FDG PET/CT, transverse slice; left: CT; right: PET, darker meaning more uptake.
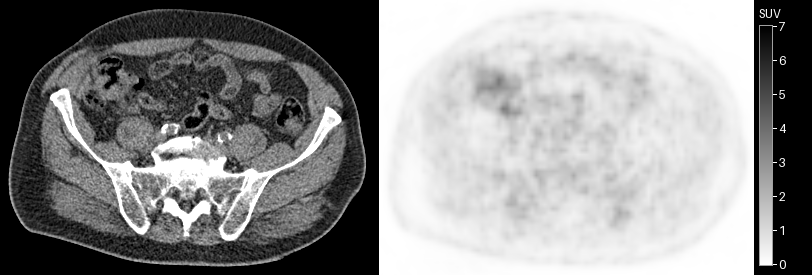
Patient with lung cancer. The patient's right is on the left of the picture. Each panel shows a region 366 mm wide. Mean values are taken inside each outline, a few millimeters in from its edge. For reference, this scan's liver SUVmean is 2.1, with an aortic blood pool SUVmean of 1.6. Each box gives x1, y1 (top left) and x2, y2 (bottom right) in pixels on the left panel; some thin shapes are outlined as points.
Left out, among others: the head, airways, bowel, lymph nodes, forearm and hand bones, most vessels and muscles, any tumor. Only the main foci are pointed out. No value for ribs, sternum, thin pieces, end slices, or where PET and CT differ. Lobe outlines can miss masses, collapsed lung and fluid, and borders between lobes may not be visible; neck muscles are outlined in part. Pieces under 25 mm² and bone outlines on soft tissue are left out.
Pelvic level.
[{"structure": "left iliac artery", "location": "x1=217 y1=132 x2=231 y2=140"}, {"structure": "right iliac artery", "location": "x1=162 y1=123 x2=178 y2=133"}, {"structure": "left iliac vein", "location": "x1=205 y1=137 x2=228 y2=154"}, {"structure": "right iliac vein", "location": "x1=152 y1=131 x2=165 y2=142"}, {"structure": "left deep back muscles", "location": "x1=194 y1=217 x2=218 y2=244", "uptake": "SUVmean about 0.7"}, {"structure": "right deep back muscles", "location": "x1=151 y1=215 x2=181 y2=241", "uptake": "SUVmean about 0.8"}, {"structure": "left gluteus maximus", "location": "x1=251 y1=197 x2=321 y2=239", "uptake": "SUVmean about 0.7"}, {"structure": "right gluteus maximus", "location": "x1=48 y1=182 x2=121 y2=233", "uptake": "SUVmean about 0.8"}, {"structure": "left gluteus medius", "location": "outline 334,134 341,135 342,153 338,167 328,181 270,210 257,208 260,197 275,178 304,165 325,147", "uptake": "SUVmean about 0.9"}, {"structure": "right gluteus medius", "location": "outline 45,118 51,118 68,145 111,183 114,193 108,201 58,176 49,168 40,139", "uptake": "SUVmean about 0.9"}, {"structure": "right gluteus minimus", "location": "x1=58 y1=115 x2=79 y2=148"}, {"structure": "left iliopsoas", "location": "x1=229 y1=118 x2=318 y2=167", "uptake": "SUVmean about 0.7"}, {"structure": "right iliopsoas", "location": "x1=75 y1=112 x2=151 y2=160", "uptake": "SUVmean about 1.0"}, {"structure": "left ilium", "location": "outline 326,106 339,115 338,124 324,135 310,154 268,178 238,236 233,239 222,237 220,225 237,195 248,184 249,169 264,172 298,157 316,137", "uptake": "SUVmean about 1.3"}, {"structure": "right ilium", "location": "outline 63,88 68,89 74,122 88,145 112,163 127,161 125,174 147,217 148,227 144,233 137,233 128,224 120,211 112,178 75,139 62,112 51,99 54,92", "uptake": "SUVmean about 1.3"}, {"structure": "sacrum", "location": "x1=125 y1=157 x2=248 y2=213 and outline 166,198 173,200 185,214 190,214 204,200 210,205 210,213 200,213 188,226 188,234 185,234 182,218 163,211", "uptake": "SUVmean about 1.4"}, {"structure": "vertebra", "location": "x1=160 y1=138 x2=192 y2=148"}]